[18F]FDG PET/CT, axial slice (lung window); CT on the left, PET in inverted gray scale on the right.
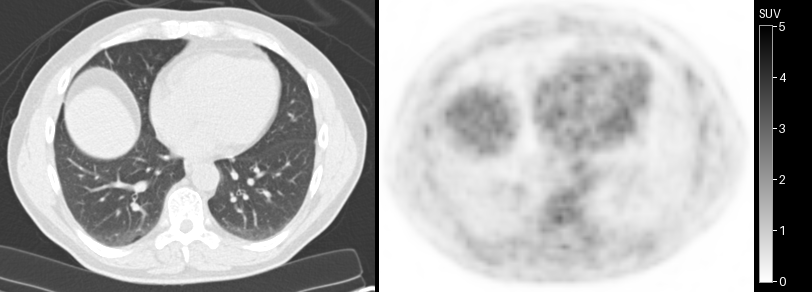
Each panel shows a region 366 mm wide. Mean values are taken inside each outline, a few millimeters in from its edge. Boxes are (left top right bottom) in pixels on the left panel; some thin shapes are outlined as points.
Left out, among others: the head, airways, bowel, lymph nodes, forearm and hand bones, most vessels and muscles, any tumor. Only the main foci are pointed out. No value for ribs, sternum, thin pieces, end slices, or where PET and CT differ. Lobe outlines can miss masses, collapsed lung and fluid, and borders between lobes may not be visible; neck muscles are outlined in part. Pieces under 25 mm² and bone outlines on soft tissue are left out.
Level of the lung bases and upper abdomen.
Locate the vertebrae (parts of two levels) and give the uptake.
At (155 188 218 248) and (182 247 188 258); mean SUV 1.9.
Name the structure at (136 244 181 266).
Right paraspinal muscles, mean SUV 1.1.
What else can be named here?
Right ventricle: (172 53 246 109); mean SUV 1.5
Left ribs: (268 42 281 54) and (309 76 317 98) and (319 125 326 149) and (310 167 321 197) and (244 233 286 251)
Right ribs: (58 70 69 94) and (47 119 54 143) and (48 167 58 194) and outline 79,233 107,249 131,250 131,252 117,257 98,254 82,240
Sternum: (177 22 202 35)
Lower lobe of the right lung: (53 104 184 246); mean SUV 0.6
Right atrium: (147 84 194 143); mean SUV 1.6
Upper lobe of the left lung: (245 45 315 155); mean SUV 0.4
Left atrium: (178 121 229 155); mean SUV 1.7
Lower lobe of the left lung: (209 142 314 241); mean SUV 0.5
Liver: (65 88 135 155); mean SUV 2.0
Aorta: (192 164 218 191); mean SUV 1.6
Middle lobe of the right lung: outline 178,38 188,39 188,43 160,68 146,101 154,137 139,132 141,116 138,104 129,87 114,71 95,66 75,77 96,53 105,48 141,39 164,41; mean SUV 0.3
Heart muscle: outline 247,61 268,62 274,68 277,98 263,131 248,143 233,144 230,139 251,130 266,107 269,97 267,73 260,67 250,67 235,79 220,100 202,109 200,114 198,108 225,76; mean SUV 1.1
Left paraspinal muscles: (192 242 241 266); mean SUV 1.1
Left ventricle: (199 68 268 138); mean SUV 1.9